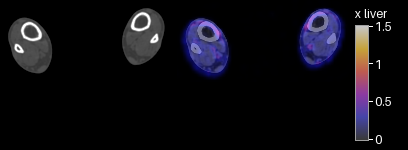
[18F]FDG PET/CT, axial slice (bone window); CT on the left, PET fused with CT on the right.
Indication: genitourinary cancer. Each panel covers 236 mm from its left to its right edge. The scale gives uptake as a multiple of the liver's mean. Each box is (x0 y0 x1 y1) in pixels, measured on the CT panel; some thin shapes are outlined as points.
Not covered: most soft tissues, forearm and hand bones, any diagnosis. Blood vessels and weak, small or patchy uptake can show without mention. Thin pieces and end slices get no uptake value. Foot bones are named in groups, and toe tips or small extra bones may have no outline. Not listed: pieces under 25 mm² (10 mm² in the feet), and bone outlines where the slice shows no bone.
The slice passes through the lower legs.
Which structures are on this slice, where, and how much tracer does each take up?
[{"structure": "left fibula", "location": "(150 33 158 43)"}, {"structure": "right fibula", "location": "(14 43 23 53)"}, {"structure": "left tibia", "location": "(131 11 150 31)", "uptake": "mean uptake 0.1 times the liver's"}, {"structure": "right tibia", "location": "(20 21 41 41)", "uptake": "mean uptake 0.1 times the liver's"}]